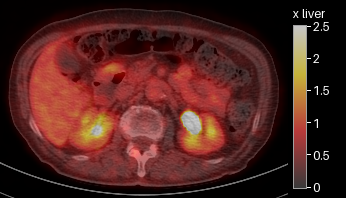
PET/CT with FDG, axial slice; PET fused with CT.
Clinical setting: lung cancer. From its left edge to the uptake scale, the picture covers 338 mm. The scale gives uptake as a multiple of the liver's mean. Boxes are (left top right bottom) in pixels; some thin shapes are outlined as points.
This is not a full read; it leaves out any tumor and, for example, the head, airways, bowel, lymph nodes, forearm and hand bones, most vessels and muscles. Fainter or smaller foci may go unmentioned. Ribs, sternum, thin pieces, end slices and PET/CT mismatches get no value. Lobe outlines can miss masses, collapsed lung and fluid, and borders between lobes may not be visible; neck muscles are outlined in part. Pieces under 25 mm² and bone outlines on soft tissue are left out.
Abdomen.
| Structure | Location | Uptake |
|---|---|---|
| gallbladder | (54 44 80 73) | mean uptake 0.5 times the liver's |
| left kidney | (177 113 223 154) | mean uptake 1.3 times the liver's |
| right kidney | (69 108 112 149) | mean uptake 1.4 times the liver's |
| liver | (30 46 89 145) | mean uptake on this slice 1.0 times the whole liver's mean |
| pancreas | (127 61 145 82) | mean uptake 0.7 times the liver's |
| aorta | (145 82 163 100) | mean uptake 0.8 times the liver's |
| inferior vena cava | (114 85 132 99) | - |
| left deep back muscles | (148 154 199 178) | mean uptake 0.4 times the liver's |
| right deep back muscles | (83 154 135 175) | mean uptake 0.5 times the liver's |
| left psoas | (166 120 172 144) | - |
| right psoas | (114 128 120 142) | - |
| vertebrae (parts of two levels) | (121 106 162 139) and (126 143 132 152) and (150 144 157 155) and (129 150 153 176) | mean uptake 0.5 times the liver's |
| right ribs | (29 118 41 137) and (72 156 87 160) | - |
| left ribs | (253 114 259 129) and (207 158 222 163) | - |
Increased uptake in or close to the left kidney lies at (181 111 201 134); peak above 2.5 times the liver's mean, the top of the scale. On PET there is increased uptake at (91 123 102 135), in or next to the right kidney (peak above 2.5 times the liver's mean, the top of the scale).